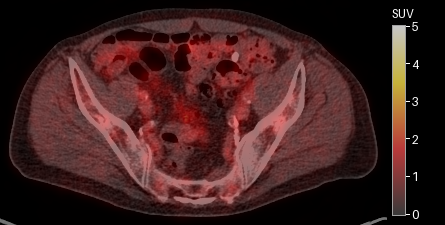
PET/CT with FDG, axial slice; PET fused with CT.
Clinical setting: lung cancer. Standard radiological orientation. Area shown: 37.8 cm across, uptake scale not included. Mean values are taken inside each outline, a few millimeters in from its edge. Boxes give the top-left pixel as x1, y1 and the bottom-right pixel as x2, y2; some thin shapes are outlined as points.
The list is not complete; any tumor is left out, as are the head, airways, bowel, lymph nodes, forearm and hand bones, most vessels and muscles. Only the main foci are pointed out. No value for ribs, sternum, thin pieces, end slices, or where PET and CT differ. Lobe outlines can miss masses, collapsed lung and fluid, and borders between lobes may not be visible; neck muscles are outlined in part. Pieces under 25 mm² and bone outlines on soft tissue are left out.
The slice passes through the pelvis.
| Structure | Location | Uptake |
|---|---|---|
| left iliac artery | x1=242 y1=90 x2=250 y2=102 | - |
| right iliac artery | x1=138 y1=90 x2=147 y2=97 | - |
| left iliac vein | x1=235 y1=103 x2=248 y2=119 | - |
| right iliac vein | x1=138 y1=98 x2=151 y2=112 | - |
| left gluteus maximus | outline 326,146 341,149 333,162 289,177 256,196 248,196 251,190 268,179 275,167 | SUVmean about 0.6 |
| right gluteus maximus | outline 40,146 70,150 102,161 129,183 141,187 147,197 129,196 93,177 48,162 41,156 | SUVmean about 0.5 |
| left gluteus medius | outline 323,69 333,72 347,93 350,112 347,132 341,139 277,157 292,136 313,120 325,105 | SUVmean about 0.6 |
| right gluteus medius | outline 45,76 54,80 54,99 68,123 113,153 116,159 105,159 82,149 51,149 38,145 32,134 32,109 38,84 | SUVmean about 0.6 |
| left gluteus minimus | outline 312,66 322,69 321,103 307,123 288,134 286,132 308,100 308,70 | SUVmean about 0.6 |
| right gluteus minimus | outline 60,67 67,73 74,103 99,130 102,139 95,139 78,128 61,106 55,83 55,73 | SUVmean about 0.7 |
| left iliopsoas | x1=249 y1=52 x2=299 y2=114 | SUVmean about 0.6 |
| right iliopsoas | x1=81 y1=64 x2=137 y2=115 | SUVmean about 0.7 |
| left ilium | outline 300,63 304,66 305,78 301,112 285,130 256,179 246,185 243,169 246,135 282,102 | SUVmean about 0.9 |
| right ilium | outline 69,58 79,67 100,105 124,121 141,143 145,153 145,174 141,183 131,176 105,135 78,106 | SUVmean about 0.9 |
| sacrum | outline 242,141 244,182 231,202 220,197 219,186 208,189 208,194 214,198 211,202 192,203 175,199 182,196 182,190 177,186 166,185 167,199 158,199 146,185 148,147 151,165 168,177 183,181 217,181 234,168 235,149 | SUVmean about 0.9 |